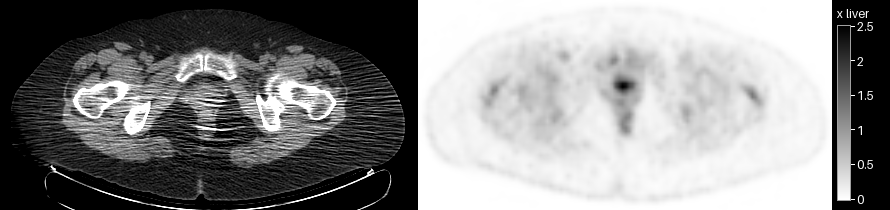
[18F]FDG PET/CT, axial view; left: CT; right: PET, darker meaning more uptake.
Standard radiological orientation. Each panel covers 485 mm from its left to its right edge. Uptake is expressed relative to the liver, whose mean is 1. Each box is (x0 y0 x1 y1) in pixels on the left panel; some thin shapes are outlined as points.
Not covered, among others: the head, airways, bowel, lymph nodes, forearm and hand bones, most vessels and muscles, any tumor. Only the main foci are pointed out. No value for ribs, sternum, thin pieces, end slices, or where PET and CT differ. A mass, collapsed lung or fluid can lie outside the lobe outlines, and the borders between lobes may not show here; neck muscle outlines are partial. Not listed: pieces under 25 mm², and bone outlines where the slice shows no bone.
The slice passes through the pelvis.
The left femoral artery is at (269 55 274 59). Right femoral artery at (140 52 145 58). The left femoral vein is at (259 56 266 63). The right femoral vein is at (146 56 151 61). Left gluteus maximus (232 126 328 166): mean uptake 0.3 times the liver's. Right gluteus maximus, (68 117 171 160), mean uptake 0.3 times the liver's. The left iliopsoas is at (277 56 306 79), mean uptake 0.4 times the liver's. The right iliopsoas is at (110 56 137 74), mean uptake 0.5 times the liver's. The left ischium is at (256 95 284 131), mean uptake 0.6 times the liver's. Left pubic bone, (204 53 235 79), mean uptake 0.8 times the liver's. Right ischium, (124 102 149 134), mean uptake 0.7 times the liver's. Right pubic bone (175 53 202 81): mean uptake 0.8 times the liver's. Left femur, (265 73 335 119), mean uptake 0.3 times the liver's. Right femur, (73 79 130 117), mean uptake 0.5 times the liver's.
There is increased uptake at (200 82 209 89) (peak above 2.5 times the liver's mean, the top of the scale).